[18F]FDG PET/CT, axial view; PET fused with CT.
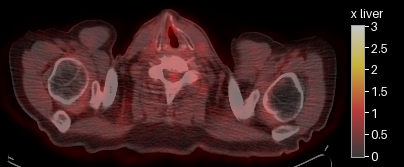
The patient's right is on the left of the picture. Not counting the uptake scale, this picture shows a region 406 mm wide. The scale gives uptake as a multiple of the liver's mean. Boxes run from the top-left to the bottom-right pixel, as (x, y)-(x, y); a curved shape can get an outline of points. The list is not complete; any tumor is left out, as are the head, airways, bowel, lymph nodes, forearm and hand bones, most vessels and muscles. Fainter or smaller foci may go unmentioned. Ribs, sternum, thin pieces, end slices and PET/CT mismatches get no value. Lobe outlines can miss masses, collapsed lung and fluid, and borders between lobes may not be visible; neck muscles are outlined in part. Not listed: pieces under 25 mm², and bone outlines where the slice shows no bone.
Lower neck.
The left deep back muscles (part) are at (176, 95)-(196, 120), mean uptake 0.4 times the liver's. Right deep back muscles (part) (142, 89)-(162, 116): mean uptake 0.4 times the liver's. The left clavicle is at (230, 84)-(248, 122). Right clavicle at (101, 71)-(116, 108). The left humerus is at (263, 72)-(302, 122), mean uptake 0.2 times the liver's. Right humerus, (48, 57)-(88, 104), mean uptake 0.2 times the liver's. Left scapula (273, 122)-(296, 139) and (244, 92)-(258, 119): mean uptake 0.2 times the liver's. Right scapula, (52, 110)-(69, 130) and (89, 82)-(102, 109), mean uptake 0.3 times the liver's. Cervical vertebrae (parts of two levels) at (149, 57)-(196, 84) and outline (191, 71) (198, 72) (199, 77) (185, 83) (168, 104) (166, 81) (173, 84) (179, 81) (186, 72).